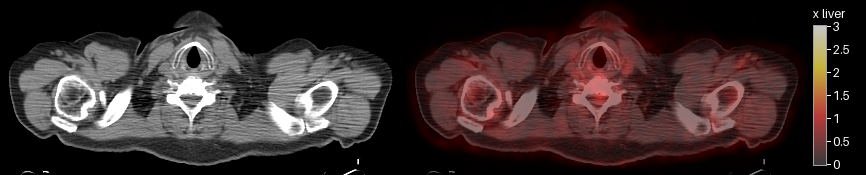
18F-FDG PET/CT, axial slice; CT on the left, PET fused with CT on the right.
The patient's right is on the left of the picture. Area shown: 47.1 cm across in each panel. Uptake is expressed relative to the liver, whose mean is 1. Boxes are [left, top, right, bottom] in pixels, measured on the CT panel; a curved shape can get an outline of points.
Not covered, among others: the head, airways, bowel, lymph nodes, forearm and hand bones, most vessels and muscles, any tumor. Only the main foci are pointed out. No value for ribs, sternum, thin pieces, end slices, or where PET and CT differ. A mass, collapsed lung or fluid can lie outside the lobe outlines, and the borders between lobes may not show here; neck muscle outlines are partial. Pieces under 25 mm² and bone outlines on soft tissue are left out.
Lower neck.
Outlined structures:
Left deep back muscles (part): [197, 109, 220, 134]; mean uptake 0.4 times the liver's
Right deep back muscles (part): [162, 109, 184, 131]; mean uptake 0.4 times the liver's
Left clavicle: [271, 106, 304, 133]; mean uptake 0.3 times the liver's
Right clavicle: [95, 93, 128, 126]; mean uptake 0.3 times the liver's
Left humerus: [298, 80, 338, 116]; mean uptake 0.5 times the liver's
Right humerus: [55, 76, 95, 120]; mean uptake 0.5 times the liver's
Left scapula: [303, 116, 327, 131]
Right scapula: [52, 114, 78, 131] and [100, 92, 104, 100]
Cervical vertebra: outline 189,78 202,83 215,81 206,85 204,90 208,93 219,91 211,103 199,109 191,126 186,112 178,104 168,102 169,94 164,91 171,87 168,81 179,85; mean uptake 0.7 times the liver's